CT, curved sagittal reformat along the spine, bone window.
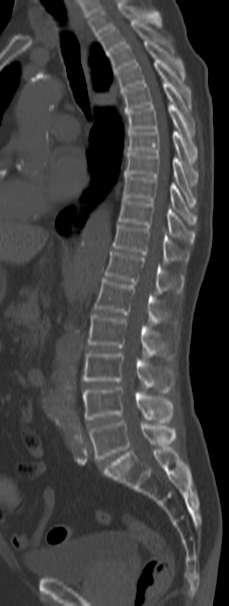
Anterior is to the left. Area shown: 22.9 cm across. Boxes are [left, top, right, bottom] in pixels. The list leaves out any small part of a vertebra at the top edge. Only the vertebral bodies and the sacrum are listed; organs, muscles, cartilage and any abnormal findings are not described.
Vertebral bodies, top to bottom:
C7: [81, 0, 99, 13] (cut by the top edge)
T1: [90, 14, 109, 31]
T2: [100, 30, 122, 50]
T3: [111, 48, 133, 68]
T4: [117, 68, 143, 86]
T5: [123, 87, 151, 108]
T6: [128, 108, 157, 128]
T7: [130, 132, 158, 152]
T8: [128, 154, 158, 175]
T9: [125, 177, 157, 199]
T10: [120, 201, 152, 224]
T11: [114, 228, 148, 251]
T12: [106, 253, 143, 281]
L1: [96, 282, 133, 313]
L2: [89, 318, 125, 344]
L3: [84, 354, 122, 380]
L4: [83, 388, 122, 418]
L5: [90, 423, 129, 458]
Sacrum and coccyx: [103, 447, 200, 596]